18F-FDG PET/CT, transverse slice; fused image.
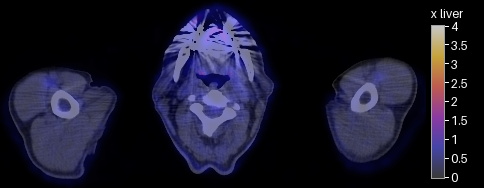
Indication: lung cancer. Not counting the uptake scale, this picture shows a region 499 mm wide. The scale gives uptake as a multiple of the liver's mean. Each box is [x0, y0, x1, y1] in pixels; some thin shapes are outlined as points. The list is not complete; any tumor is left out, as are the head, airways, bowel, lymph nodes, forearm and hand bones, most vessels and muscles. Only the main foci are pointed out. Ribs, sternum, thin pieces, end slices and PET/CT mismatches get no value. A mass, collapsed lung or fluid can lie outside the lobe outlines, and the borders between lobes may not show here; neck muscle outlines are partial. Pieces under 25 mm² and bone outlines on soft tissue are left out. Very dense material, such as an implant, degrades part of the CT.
Level of the upper cervical spine.
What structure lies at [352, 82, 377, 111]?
Left humerus, about 0.3 x liver.
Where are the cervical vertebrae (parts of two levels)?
At [206, 91, 220, 104] and [188, 95, 193, 100] and [217, 95, 228, 106] and [190, 104, 200, 110] and outline 195,108 200,108 201,112 210,119 218,118 223,113 229,114 231,117 221,122 208,135 203,130 203,123 193,111 and [224, 108, 234, 116].
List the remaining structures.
Right humerus: [51, 90, 78, 117]; about 0.4 x liver